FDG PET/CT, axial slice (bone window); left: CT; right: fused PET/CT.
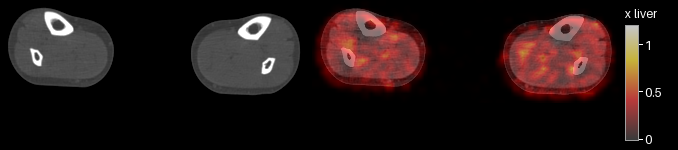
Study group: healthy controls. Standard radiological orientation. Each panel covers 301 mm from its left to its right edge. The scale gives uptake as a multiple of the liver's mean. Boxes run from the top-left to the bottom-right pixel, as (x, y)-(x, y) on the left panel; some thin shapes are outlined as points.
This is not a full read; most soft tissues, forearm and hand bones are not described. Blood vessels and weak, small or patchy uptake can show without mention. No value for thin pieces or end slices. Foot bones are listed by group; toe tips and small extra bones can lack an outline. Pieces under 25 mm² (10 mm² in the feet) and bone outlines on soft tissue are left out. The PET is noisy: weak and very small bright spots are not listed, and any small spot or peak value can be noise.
The slice passes through the lower legs.
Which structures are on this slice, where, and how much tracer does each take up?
Left fibula: (261, 57)-(275, 74). Right fibula: (29, 48)-(42, 66). The left tibia is at (237, 15)-(271, 40), mean uptake 0.2 times the liver's. Right tibia (43, 11)-(73, 36): mean uptake 0.2 times the liver's.